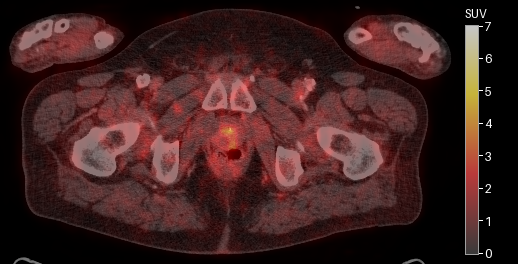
[18F]FDG PET/CT, axial view; fused image.
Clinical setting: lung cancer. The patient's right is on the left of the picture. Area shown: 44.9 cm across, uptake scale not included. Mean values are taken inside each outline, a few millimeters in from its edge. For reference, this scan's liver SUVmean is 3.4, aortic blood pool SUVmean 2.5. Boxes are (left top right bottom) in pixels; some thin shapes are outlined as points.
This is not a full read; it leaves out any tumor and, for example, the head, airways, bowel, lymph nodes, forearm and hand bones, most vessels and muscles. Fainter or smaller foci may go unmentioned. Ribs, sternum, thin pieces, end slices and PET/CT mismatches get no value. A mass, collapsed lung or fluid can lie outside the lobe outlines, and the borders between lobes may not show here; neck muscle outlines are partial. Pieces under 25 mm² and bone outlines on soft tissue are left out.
Pelvic level.
Anatomy and uptake:
Left femoral artery: (304 78 314 90)
Right femoral artery: (137 75 148 85)
Left femoral vein: (294 81 302 90)
Right femoral vein: (152 80 159 85)
Left gluteus maximus: (250 180 390 233); SUVmean 0.7
Right gluteus maximus: (64 177 202 230); SUVmean 0.8
Left iliopsoas: (320 92 351 125); SUVmean 1.0
Right iliopsoas: (100 88 134 117); SUVmean 1.1
Left ischium: (275 146 302 187); SUVmean 1.3
Left pubic bone: (230 77 256 113); SUVmean 1.4
Right ischium: (154 141 179 182); SUVmean 1.0
Right pubic body: (203 78 226 110); SUVmean 1.2
Left femur: (316 125 382 179); SUVmean 0.7
Right femur: (72 121 140 176); SUVmean 0.8